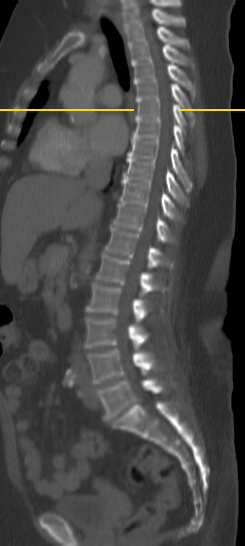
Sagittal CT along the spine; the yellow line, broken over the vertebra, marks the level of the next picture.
The slice is at T6.
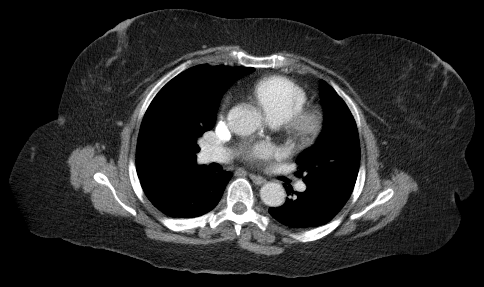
CT, axial slice, soft-tissue window.
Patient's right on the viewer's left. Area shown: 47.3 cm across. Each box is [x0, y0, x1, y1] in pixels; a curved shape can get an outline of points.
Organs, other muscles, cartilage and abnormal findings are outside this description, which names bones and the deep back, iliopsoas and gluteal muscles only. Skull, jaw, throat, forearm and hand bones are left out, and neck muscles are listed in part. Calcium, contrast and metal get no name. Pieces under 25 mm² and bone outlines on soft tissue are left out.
Part of T5: [235, 225, 240, 234]. T6 vertebra at outline 236,179 245,179 251,187 251,209 262,216 265,229 251,220 239,223 229,218 210,226 215,215 226,209 229,187. The left 4th rib is at [333, 84, 359, 126]. Left 5th rib at [352, 168, 363, 203]. Left 6th rib: outline 335,221 339,221 331,231 314,240 303,241 290,235 302,235. Right 4th rib at outline 181,65 183,65 183,69 170,78 155,93 143,114 139,114 150,91. Right 5th rib: [130, 162, 141, 200]. The right 6th rib is at [164, 214, 213, 229]. Sternum at [238, 53, 275, 66]. Left scapula at [352, 189, 392, 217]. Right scapula at [94, 173, 134, 213]. Left deep back muscles: [243, 225, 272, 243]. Right deep back muscles at [203, 222, 234, 238].